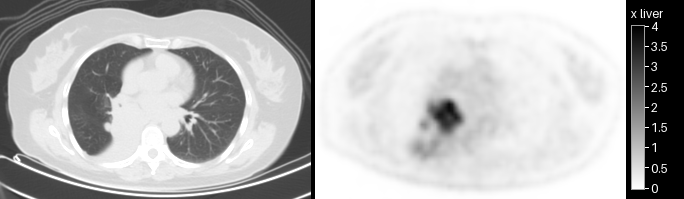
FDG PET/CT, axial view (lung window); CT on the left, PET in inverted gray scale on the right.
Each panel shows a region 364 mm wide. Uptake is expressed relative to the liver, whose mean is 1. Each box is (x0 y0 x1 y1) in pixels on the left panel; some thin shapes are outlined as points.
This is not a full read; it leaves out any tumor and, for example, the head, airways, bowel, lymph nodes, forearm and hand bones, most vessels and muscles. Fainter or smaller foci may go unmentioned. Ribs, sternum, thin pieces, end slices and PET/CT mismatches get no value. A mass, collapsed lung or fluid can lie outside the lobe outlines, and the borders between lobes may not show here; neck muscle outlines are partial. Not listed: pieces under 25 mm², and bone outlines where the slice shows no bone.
Chest.
Left lower lobe (166 110 243 163): mean uptake 0.3 times the liver's. Right lower lobe at (102 123 119 141). Right middle lobe at (91 73 122 119) and (125 143 134 155). Left upper lobe, (167 46 245 110), mean uptake 0.2 times the liver's. The right upper lobe is at outline 114,44 146,50 140,57 130,60 122,73 107,77 91,96 93,109 104,119 101,126 102,138 95,145 97,153 91,155 79,145 71,128 69,91 84,60 96,51, mean uptake 0.3 times the liver's. Left atrium, (138 92 175 114), mean uptake 0.7 times the liver's. The right atrium is at (124 63 139 88). Right ventricle (150 54 180 77): mean uptake 0.6 times the liver's. The aorta is at (138 72 163 90) and (161 117 179 135), mean uptake 0.7 times the liver's. Left deep back muscles (157 163 184 178): mean uptake 0.4 times the liver's. The right deep back muscles are at (123 163 149 177), mean uptake 0.5 times the liver's. Left scapula: (226 140 252 162). The right scapula is at (49 126 73 153). Sternum: (144 38 170 47). Vertebrae (parts of two levels) at (135 127 171 163) and (149 163 158 170). The right ribs are at (75 50 94 68) and (63 84 69 96) and (63 109 68 125) and (70 135 83 156) and (104 148 140 167). Left ribs at (226 57 239 73) and (246 91 251 104) and (240 118 246 134) and (219 145 233 161) and (163 145 197 167).
Focal uptake in the chest, right of the midline, next to the right middle lobe and the left atrium, at (105 98 149 137): peak uptake 3.8 times the liver's mean. There is a focus of increased uptake in the chest, right of the midline, next to the right lower lobe and the right upper lobe (peak uptake 1.7 times the liver's mean), at (100 139 124 156).